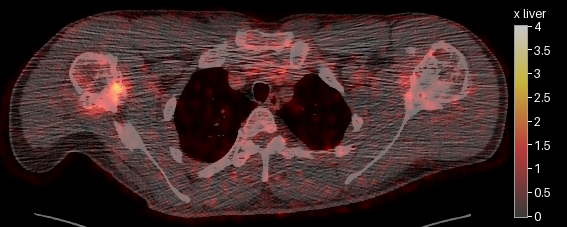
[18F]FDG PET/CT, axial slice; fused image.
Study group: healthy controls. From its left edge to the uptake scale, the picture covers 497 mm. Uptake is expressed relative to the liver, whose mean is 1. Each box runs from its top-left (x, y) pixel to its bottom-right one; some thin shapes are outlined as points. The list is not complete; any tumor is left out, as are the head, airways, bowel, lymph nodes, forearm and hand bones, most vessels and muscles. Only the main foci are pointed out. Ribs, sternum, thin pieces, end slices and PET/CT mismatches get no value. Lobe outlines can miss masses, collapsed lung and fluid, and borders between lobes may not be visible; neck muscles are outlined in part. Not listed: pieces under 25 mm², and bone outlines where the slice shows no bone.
Chest.
Left upper lobe, (279, 75) to (349, 149), mean uptake 0.2 times the liver's. Right upper lobe (175, 68) to (255, 160): mean uptake 0.2 times the liver's. Left deep back muscles (271, 156) to (304, 181): mean uptake 0.2 times the liver's. Right deep back muscles, (231, 156) to (260, 187), mean uptake 0.4 times the liver's. Left clavicle, (288, 39) to (315, 68), mean uptake 0.3 times the liver's. Right clavicle at (234, 49) to (242, 58). Left humerus (411, 42) to (469, 104): mean uptake 0.4 times the liver's. Right humerus, (69, 52) to (122, 107), mean uptake 0.7 times the liver's outside the focus. Left scapula outline (410, 75) (417, 89) (442, 108) (421, 110) (412, 116) (390, 147) (346, 183) (347, 177) (365, 167) (399, 130) (405, 114) (404, 94) and (406, 48) to (415, 55): mean uptake 0.7 times the liver's. The right scapula is at outline (115, 121) (131, 123) (152, 158) (171, 184) (187, 196) (187, 201) (173, 191) (161, 171) (144, 153) (131, 151) (125, 145) and (101, 85) to (126, 114), mean uptake 0.4 times the liver's. Sternum at (236, 30) to (294, 51). Vertebrae (parts of two levels) (245, 108) to (276, 136) and (271, 137) to (280, 144) and (260, 139) to (282, 181) and (235, 140) to (257, 165) and (278, 146) to (293, 158): mean uptake 0.6 times the liver's. Right ribs: (197, 45) to (224, 67) and (164, 97) to (176, 119) and outline (241, 130) (245, 134) (245, 140) (233, 162) (211, 175) (201, 176) (200, 171) (227, 154) and (171, 148) to (180, 161). Left ribs: (320, 68) to (342, 92) and (352, 116) to (361, 130) and (292, 144) to (313, 158) and (335, 146) to (350, 155).
A focus of increased uptake lies in the right humerus, at (113, 82) to (121, 92); peak uptake 2.5 times the liver's mean. Focal uptake in the right arm or shoulder, at (122, 82) to (128, 89): peak uptake 1.7 times the liver's mean. A focus of increased uptake lies in the right arm or shoulder, at (89, 106) to (102, 112); peak uptake 1.7 times the liver's mean.